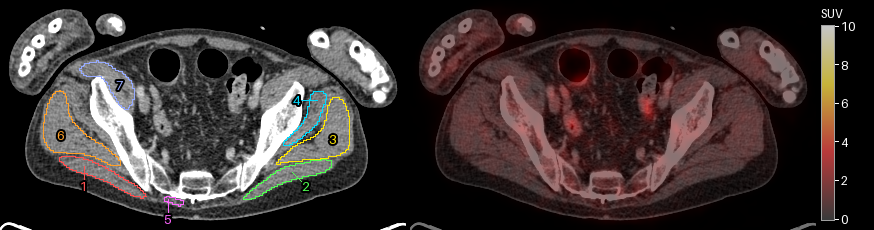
PET/CT with FDG, transverse slice; left: CT; right: fused PET/CT.
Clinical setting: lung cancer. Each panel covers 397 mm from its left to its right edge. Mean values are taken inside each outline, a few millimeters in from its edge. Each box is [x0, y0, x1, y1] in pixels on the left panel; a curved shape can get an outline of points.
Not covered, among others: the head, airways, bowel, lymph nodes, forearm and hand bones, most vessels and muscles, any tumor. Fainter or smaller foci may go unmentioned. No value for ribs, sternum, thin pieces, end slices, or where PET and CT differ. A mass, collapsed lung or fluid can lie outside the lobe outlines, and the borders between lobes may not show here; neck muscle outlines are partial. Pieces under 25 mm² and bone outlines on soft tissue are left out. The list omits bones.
The slice passes through the pelvis.
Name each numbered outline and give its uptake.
1: right gluteus maximus, SUVmean 0.7
2: left gluteus maximus, SUVmean 0.6
3: left gluteus medius, SUVmean 0.9
4: left gluteus minimus, SUVmean 0.9
5: right deep back muscles
6: right gluteus medius, SUVmean 1.0
7: right iliopsoas, SUVmean 0.8
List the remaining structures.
Left iliac artery: [253, 79, 262, 90]
Right iliac artery: [136, 85, 143, 96]
Left iliac vein: [247, 91, 259, 109]
Right iliac vein: [140, 94, 149, 112]
Right gluteus minimus: outline 72,83 82,86 89,113 108,134 108,142 93,135 73,112 69,92; SUVmean 0.9
Left iliopsoas: [261, 66, 319, 107]; SUVmean 0.9